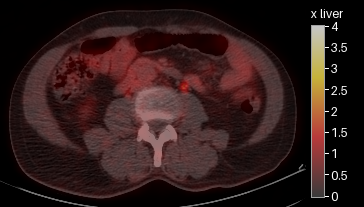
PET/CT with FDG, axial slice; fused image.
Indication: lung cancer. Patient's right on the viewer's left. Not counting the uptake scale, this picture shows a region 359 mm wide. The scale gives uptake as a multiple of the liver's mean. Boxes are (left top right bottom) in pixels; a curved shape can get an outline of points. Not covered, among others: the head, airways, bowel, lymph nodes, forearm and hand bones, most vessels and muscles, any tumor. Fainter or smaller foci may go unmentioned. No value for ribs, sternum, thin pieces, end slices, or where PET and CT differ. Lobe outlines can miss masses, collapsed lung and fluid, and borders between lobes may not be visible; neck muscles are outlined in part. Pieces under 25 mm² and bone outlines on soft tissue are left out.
Abdomen.
Structures:
- Aorta: (138 66 156 81)
- Inferior vena cava: (131 80 143 90)
- Left deep back muscles: (164 139 214 177); mean uptake 0.3 times the liver's
- Right deep back muscles: (103 142 150 179); mean uptake 0.3 times the liver's
- Left psoas: (182 94 204 129); mean uptake 0.2 times the liver's
- Right psoas: (105 98 132 133); mean uptake 0.3 times the liver's
- Vertebrae (parts of two levels): (137 124 147 140) and (167 125 176 140) and outline 165,131 169,133 170,137 161,145 160,163 156,166 154,163 155,150 151,143 144,139 144,135 148,132 157,140